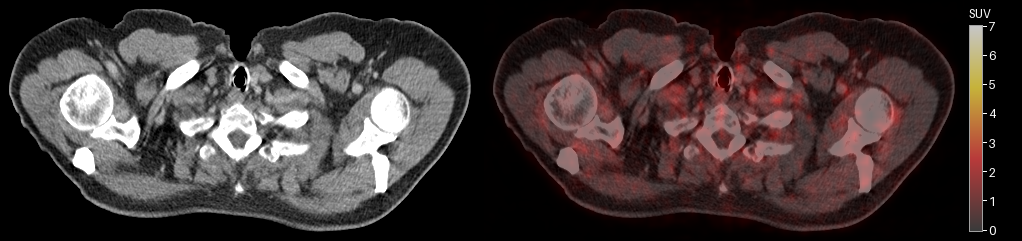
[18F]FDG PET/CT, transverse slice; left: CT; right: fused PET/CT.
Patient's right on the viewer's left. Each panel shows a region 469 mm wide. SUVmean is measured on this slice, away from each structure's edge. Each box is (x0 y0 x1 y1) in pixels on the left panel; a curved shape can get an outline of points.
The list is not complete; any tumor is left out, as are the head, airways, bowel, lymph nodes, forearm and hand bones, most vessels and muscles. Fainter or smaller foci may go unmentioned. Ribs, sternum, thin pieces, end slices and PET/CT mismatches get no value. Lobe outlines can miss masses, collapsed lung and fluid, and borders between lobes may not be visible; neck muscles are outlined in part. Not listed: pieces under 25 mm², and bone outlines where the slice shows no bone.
Level of the thoracic inlet.
Anatomy and uptake:
- Left lobe of the thyroid: (249 68 258 85)
- Right lobe of the thyroid: (230 63 238 69)
- Left paraspinal muscles: (244 154 275 184); mean SUV 0.7
- Right paraspinal muscles: (201 150 232 180); mean SUV 0.7
- Left clavicle: (279 60 307 87); mean SUV 0.7
- Right clavicle: (167 59 200 88); mean SUV 0.5
- Left humerus: (370 89 408 134); mean SUV 0.5
- Right humerus: (60 75 112 131); mean SUV 0.6
- Left scapula: (347 117 396 192); mean SUV 1.0
- Right scapula: (87 114 138 147) and (73 147 94 174); mean SUV 0.7
- Vertebrae (parts of three levels): (220 104 250 118) and (208 115 261 161) and (200 145 213 157) and (260 145 278 161); mean SUV 0.8
- Right rib: (179 118 214 135)
- Left ribs: (279 113 306 127) and (257 114 270 122) and (271 141 306 155)